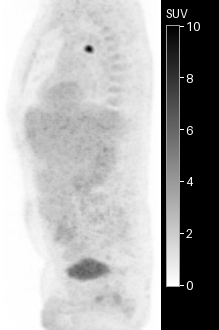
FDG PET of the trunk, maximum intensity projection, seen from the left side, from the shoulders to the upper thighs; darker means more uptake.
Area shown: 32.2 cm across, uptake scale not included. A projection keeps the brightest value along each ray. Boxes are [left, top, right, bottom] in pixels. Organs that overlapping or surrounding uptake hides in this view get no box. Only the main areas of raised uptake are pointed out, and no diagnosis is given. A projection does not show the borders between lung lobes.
The heart is at [34, 68, 93, 113], peak SUV 3.2 in this picture. Liver [21, 102, 124, 183]: projected value about SUV 2.6. Urinary bladder [63, 256, 112, 284]: peak SUV 6.4 in this picture. The kidney region is at [84, 140, 120, 189], peak SUV 4.2 in this picture.
Focal uptake at the level of the chest, at [83, 44, 94, 54]: peak SUV 9.9 in this picture.